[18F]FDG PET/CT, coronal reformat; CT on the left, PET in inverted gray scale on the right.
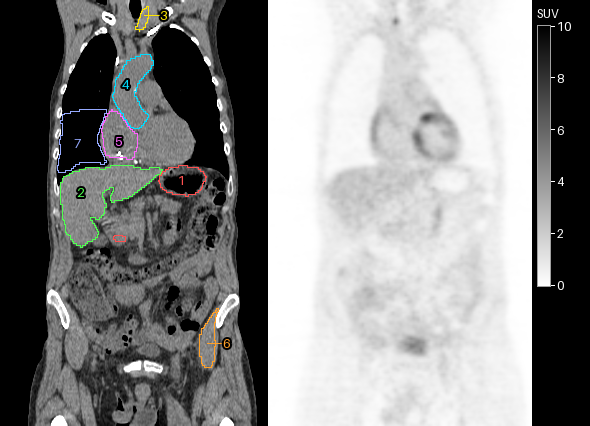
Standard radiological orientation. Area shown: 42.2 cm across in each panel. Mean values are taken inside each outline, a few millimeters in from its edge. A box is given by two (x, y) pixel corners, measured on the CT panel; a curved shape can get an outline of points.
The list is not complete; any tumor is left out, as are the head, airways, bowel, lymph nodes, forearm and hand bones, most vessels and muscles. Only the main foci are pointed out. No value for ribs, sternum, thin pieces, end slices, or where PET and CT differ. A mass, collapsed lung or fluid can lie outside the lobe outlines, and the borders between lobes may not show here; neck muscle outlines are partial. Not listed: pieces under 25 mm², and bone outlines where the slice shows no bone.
The plane lies in the front part of the trunk.
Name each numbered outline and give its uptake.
1: stomach, SUVmean 0.8
2: liver, SUVmean 2.0
3: left thyroid lobe, SUVmean 1.4
4: aorta, SUVmean 1.7
5: right atrium, SUVmean 2.2
6: left iliopsoas, SUVmean 0.8
7: right middle lobe, SUVmean 0.3
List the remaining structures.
Urinary bladder: (137, 342)-(158, 356); peak SUV 5.0 in this picture
Gallbladder: (93, 235)-(106, 245); SUVmean 0.8
Left lower lobe: (187, 146)-(228, 177); SUVmean 0.3
Right lower lobe: (76, 163)-(99, 166) and (57, 171)-(64, 183)
Left upper lobe: (152, 28)-(222, 157); SUVmean 0.3
Right upper lobe: (62, 34)-(115, 113); SUVmean 0.3
Pancreas: (127, 201)-(143, 237) and (154, 195)-(179, 213); SUVmean 1.8
Right thyroid lobe: (121, 6)-(134, 31)
Myocardium: outline (163, 113) (178, 114) (186, 120) (191, 129) (196, 139) (196, 144) (191, 157) (188, 159) (181, 162) (163, 162) (162, 160) (154, 159) (149, 153) (142, 133) (149, 135) (154, 147) (166, 158) (179, 158) (186, 154) (190, 147) (191, 141) (187, 129) (179, 121) (176, 119) (155, 121) (154, 116); SUVmean 3.7
Left ventricle: (143, 118)-(190, 157); SUVmean 2.3
Right ventricle: (135, 135)-(153, 160); SUVmean 1.8
Right femoral artery: (93, 360)-(94, 365)
Portal and splenic vein: (103, 193)-(106, 196)
Pulmonary artery: (138, 81)-(161, 106); SUVmean 1.9
Left gluteus minimus: (224, 315)-(230, 326)
Right gluteus minimus: (54, 313)-(59, 329)
Right iliopsoas: (67, 315)-(87, 369); SUVmean 0.7
Left ilium: (216, 293)-(237, 327); SUVmean 1.1
Left pubic bone near the pubic tubercle: (144, 360)-(161, 372)
Right ilium: (48, 289)-(68, 327); SUVmean 1.0
Right pubic bone near the pubic tubercle: (123, 362)-(139, 371)
Left clavicle: (160, 6)-(172, 20); SUVmean 1.2
Right clavicle: (102, 11)-(114, 25); SUVmean 1.5
Left femur: (219, 417)-(233, 425)
Right femur: (51, 415)-(66, 425); SUVmean 0.7
Right ribs: (95, 28)-(106, 35) and (80, 43)-(86, 52) and (69, 66)-(73, 72) and (60, 84)-(65, 93) and (57, 109)-(61, 117) and (55, 129)-(59, 138) and (53, 148)-(58, 159) and (54, 178)-(58, 194) and (53, 208)-(55, 211)
Left ribs: (169, 24)-(183, 31) and (191, 38)-(198, 44) and (203, 56)-(209, 65) and (212, 77)-(216, 85) and (216, 99)-(221, 110) and (220, 124)-(226, 132) and (224, 143)-(228, 153) and (227, 176)-(231, 194)
There is a focus of increased uptake in the right thyroid lobe (peak SUV 4.8 in this picture), at (124, 17)-(130, 25).